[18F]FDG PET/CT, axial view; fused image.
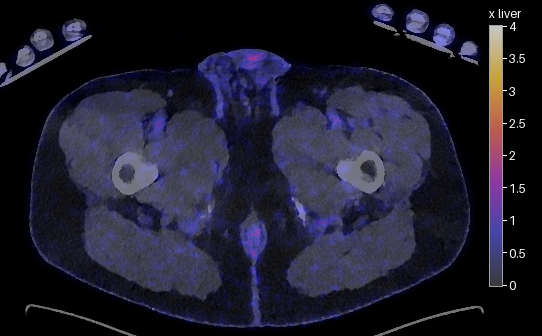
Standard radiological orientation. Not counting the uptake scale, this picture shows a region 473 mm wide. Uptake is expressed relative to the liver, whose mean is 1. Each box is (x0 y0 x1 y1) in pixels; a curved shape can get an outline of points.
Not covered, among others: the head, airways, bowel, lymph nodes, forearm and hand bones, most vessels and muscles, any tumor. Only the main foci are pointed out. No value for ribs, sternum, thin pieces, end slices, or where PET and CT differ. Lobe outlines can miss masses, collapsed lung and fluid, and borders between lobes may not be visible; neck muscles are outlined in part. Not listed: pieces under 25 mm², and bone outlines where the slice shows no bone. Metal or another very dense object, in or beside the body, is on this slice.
Pelvic level.
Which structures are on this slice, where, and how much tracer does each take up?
Outlined structures:
- Left gluteus maximus: (294 207 410 292); mean uptake 0.2 times the liver's
- Right gluteus maximus: (89 210 216 294); mean uptake 0.2 times the liver's
- Left ischium: (296 201 304 219)
- Left femur: (338 149 384 192); mean uptake 0.1 times the liver's
- Right femur: (112 150 157 194); mean uptake 0.2 times the liver's